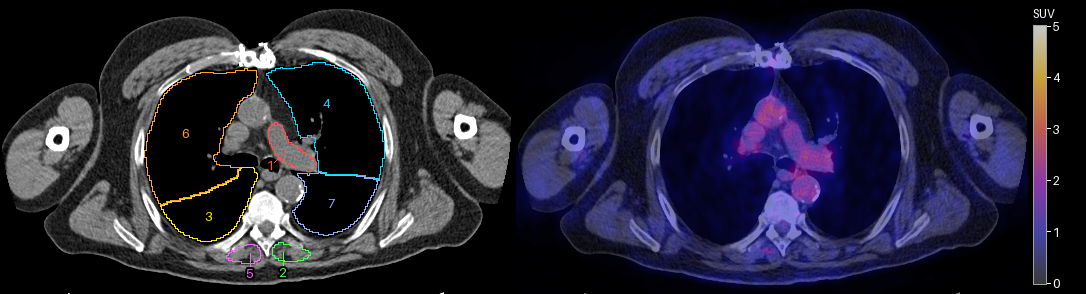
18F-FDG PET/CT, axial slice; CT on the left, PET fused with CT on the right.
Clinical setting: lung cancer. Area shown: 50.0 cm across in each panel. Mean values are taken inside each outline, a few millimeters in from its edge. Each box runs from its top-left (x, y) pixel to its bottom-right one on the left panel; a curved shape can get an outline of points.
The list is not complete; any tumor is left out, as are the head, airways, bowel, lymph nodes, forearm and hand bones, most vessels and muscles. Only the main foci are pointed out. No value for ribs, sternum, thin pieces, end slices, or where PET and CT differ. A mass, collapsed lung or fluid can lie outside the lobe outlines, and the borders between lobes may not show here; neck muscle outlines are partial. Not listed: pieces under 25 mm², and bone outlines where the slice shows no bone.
The slice passes through the chest.
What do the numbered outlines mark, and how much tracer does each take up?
1: pulmonary artery, SUVmean about 1.8
2: left deep back muscles, SUVmean about 0.7
3: right lower lobe, SUVmean about 0.4
4: left upper lobe, SUVmean about 0.5
5: right deep back muscles, SUVmean about 1.1
6: right upper lobe, SUVmean about 0.4
7: left lower lobe, SUVmean about 0.4
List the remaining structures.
Aorta: (238, 95) to (270, 126) and (275, 175) to (303, 203); SUVmean about 2.0
Left humerus: (454, 114) to (476, 139); SUVmean about 0.6
Right humerus: (46, 126) to (68, 151); SUVmean about 0.9
Left scapula: outline (408, 214) (411, 216) (412, 221) (407, 228) (382, 246) (380, 242)
Right scapula: (114, 221) to (143, 250)
Sternum: (242, 46) to (275, 68)
Vertebrae (parts of two levels): (258, 192) to (268, 194) and (248, 193) to (282, 221) and (272, 225) to (283, 238) and (251, 233) to (259, 241) and (258, 241) to (274, 254) and (234, 242) to (242, 249)
Right ribs: (158, 65) to (191, 95) and (135, 130) to (143, 164) and (143, 195) to (163, 232) and outline (246, 214) (250, 220) (248, 229) (227, 250) (215, 248) (215, 245) (228, 240) (240, 229) (243, 224) (243, 217)
Left ribs: (326, 53) to (368, 86) and (383, 118) to (391, 161) and outline (380, 196) (382, 198) (379, 206) (367, 228) (351, 240) (345, 241) (357, 231) (358, 225) and (282, 215) to (303, 239)